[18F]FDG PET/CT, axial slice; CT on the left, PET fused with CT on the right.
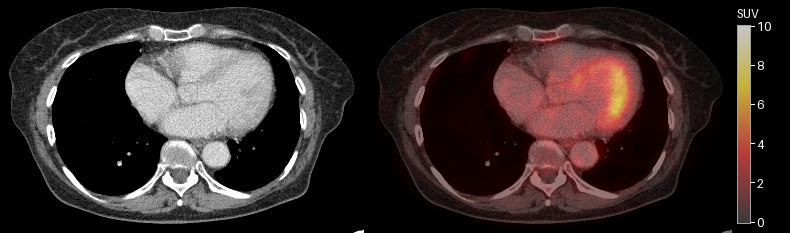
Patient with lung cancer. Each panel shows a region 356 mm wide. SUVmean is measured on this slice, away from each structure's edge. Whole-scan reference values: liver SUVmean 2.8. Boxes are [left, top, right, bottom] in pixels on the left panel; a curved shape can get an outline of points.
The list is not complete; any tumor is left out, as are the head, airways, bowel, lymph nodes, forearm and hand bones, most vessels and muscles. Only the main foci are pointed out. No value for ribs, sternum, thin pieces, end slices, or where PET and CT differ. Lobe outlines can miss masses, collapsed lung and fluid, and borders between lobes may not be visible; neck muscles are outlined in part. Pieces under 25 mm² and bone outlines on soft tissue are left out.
The slice passes through the chest.
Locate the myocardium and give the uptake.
Outline 244,51 258,53 268,60 274,73 274,90 262,121 246,132 229,133 226,126 245,122 261,104 266,90 263,68 254,59 244,59 215,84 198,87 193,83 222,60; SUVmean about 3.2, similar to the liver.
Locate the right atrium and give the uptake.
At [124, 63, 177, 121]; SUVmean about 1.8, below the liver.
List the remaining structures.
Aorta: [202, 142, 229, 167]; SUVmean about 1.8, below the liver
Right lower lobe: [53, 102, 165, 195]; SUVmean about 0.5, well below the liver
Left lower lobe: [215, 99, 298, 190]; SUVmean about 0.5, well below the liver
Left deep back muscles: [186, 187, 229, 209]; SUVmean about 0.9
Left ribs: [270, 45, 289, 59] and [295, 77, 305, 93] and [299, 110, 305, 129] and [279, 153, 295, 179] and outline 200,164 214,181 229,190 246,196 227,195 213,190 198,173 197,167
Sternum: [163, 29, 191, 40]
Left upper lobe: [259, 45, 297, 102]
Right ribs: [62, 54, 78, 67] and [47, 86, 55, 105] and [47, 126, 54, 145] and [130, 165, 162, 196] and [64, 168, 103, 201]
Right ventricle: [155, 42, 240, 85]; SUVmean about 1.5, below the liver
Left atrium: [164, 103, 223, 135]; SUVmean about 2.0, below the liver
Right deep back muscles: [136, 188, 175, 207]; SUVmean about 0.8
Right middle lobe: [53, 42, 140, 116]; SUVmean about 0.4, well below the liver
Vertebrae (parts of two levels): [162, 159, 168, 165] and [187, 173, 197, 179] and [162, 174, 171, 181] and [162, 179, 197, 195]
Left ventricle: [190, 60, 265, 127]; SUVmean about 3.9, above the liver